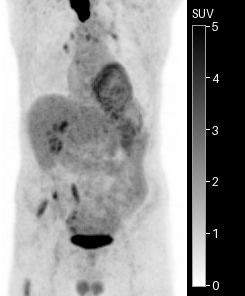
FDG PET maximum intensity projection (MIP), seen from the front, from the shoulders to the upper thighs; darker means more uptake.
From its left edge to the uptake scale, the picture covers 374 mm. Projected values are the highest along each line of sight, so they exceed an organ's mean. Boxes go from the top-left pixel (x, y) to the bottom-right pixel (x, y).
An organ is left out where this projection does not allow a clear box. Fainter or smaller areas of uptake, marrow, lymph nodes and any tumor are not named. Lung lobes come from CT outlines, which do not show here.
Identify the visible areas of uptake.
The heart is at (64, 44) to (134, 119), peak SUV 4.5 in this picture. The left kidney is at (105, 109) to (138, 152), peak SUV 4.1 in this picture. Right kidney (36, 119) to (70, 162): peak SUV 4.7 in this picture. Urinary bladder, (67, 229) to (114, 252), peak above SUV 5, the top of the scale.
A focus of increased uptake lies in the chest, near the midline, at (68, 0) to (91, 23); peak above SUV 5, the top of the scale.